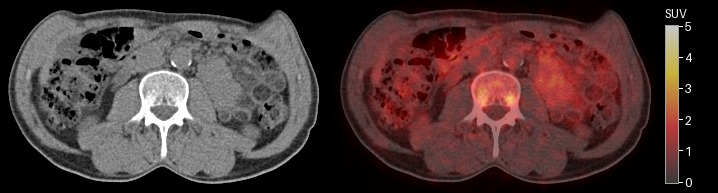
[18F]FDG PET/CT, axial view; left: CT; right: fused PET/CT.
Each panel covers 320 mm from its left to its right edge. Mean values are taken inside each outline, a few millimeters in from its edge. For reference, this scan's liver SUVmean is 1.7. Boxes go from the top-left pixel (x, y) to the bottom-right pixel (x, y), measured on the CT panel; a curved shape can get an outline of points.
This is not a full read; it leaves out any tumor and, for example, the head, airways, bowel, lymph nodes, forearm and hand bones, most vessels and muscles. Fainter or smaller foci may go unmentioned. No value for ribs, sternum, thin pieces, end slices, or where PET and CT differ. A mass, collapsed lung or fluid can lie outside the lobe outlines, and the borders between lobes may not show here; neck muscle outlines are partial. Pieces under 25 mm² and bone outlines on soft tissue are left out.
Abdominal level.
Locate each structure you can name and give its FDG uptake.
Left kidney: (245, 127) to (255, 134). The liver is at (39, 50) to (53, 85). The aorta is at (170, 47) to (190, 66), SUVmean 1.2, below the liver. Inferior vena cava: (147, 56) to (163, 66). Left deep back muscles (170, 129) to (230, 172): SUVmean 0.5. The right deep back muscles are at (95, 130) to (160, 171), SUVmean 0.6. The left psoas is at (190, 79) to (214, 118), SUVmean 0.7. Right psoas (110, 81) to (137, 118): SUVmean 0.7. The vertebra is at (133, 70) to (190, 157), SUVmean 1.9.